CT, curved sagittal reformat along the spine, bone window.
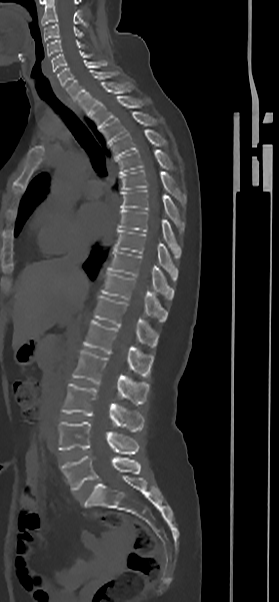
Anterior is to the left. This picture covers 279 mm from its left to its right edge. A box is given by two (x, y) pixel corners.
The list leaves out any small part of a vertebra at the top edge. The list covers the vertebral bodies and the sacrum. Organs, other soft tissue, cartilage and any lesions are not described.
The vertebral bodies shown are:
C2: (41, 0)-(58, 23) (only partly shown)
C3: (44, 25)-(59, 35)
C4: (47, 39)-(60, 50)
C5: (53, 54)-(65, 65)
C6: (59, 68)-(71, 81)
C7: (68, 81)-(81, 95)
T1: (80, 93)-(94, 110)
T2: (93, 106)-(109, 123)
T3: (102, 120)-(122, 139)
T4: (112, 134)-(134, 153)
T5: (118, 152)-(141, 169)
T6: (123, 170)-(146, 187)
T7: (123, 188)-(147, 205)
T8: (121, 210)-(147, 229)
T9: (118, 230)-(144, 249)
T10: (111, 250)-(139, 272)
T11: (105, 272)-(134, 295)
T12: (96, 296)-(125, 321)
L1: (87, 322)-(116, 349)
L2: (74, 350)-(105, 380)
L3: (63, 385)-(95, 412)
L4: (60, 422)-(89, 449)
L5: (63, 456)-(94, 487)
Sacrum and coccyx: (84, 476)-(178, 585)